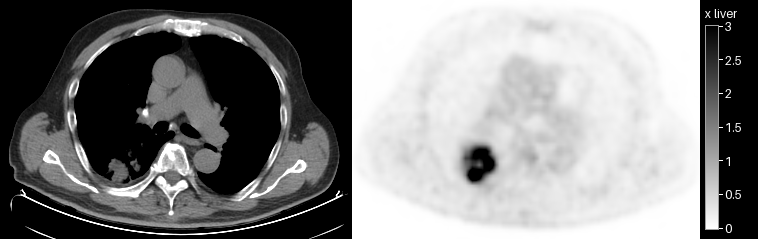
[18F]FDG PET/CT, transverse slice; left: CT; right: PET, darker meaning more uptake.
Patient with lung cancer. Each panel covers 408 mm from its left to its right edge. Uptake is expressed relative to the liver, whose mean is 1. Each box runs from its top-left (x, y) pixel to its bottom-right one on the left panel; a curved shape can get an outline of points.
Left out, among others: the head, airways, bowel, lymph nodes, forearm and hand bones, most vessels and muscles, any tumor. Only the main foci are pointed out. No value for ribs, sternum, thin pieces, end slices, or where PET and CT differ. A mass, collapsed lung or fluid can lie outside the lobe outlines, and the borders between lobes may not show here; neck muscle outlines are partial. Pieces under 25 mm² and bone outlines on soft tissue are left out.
Thoracic level.
Left lower lobe (199, 145) to (259, 194): mean uptake 0.2 times the liver's. The right lower lobe is at outline (141, 127) (148, 127) (155, 136) (164, 136) (169, 132) (173, 135) (159, 146) (146, 169) (147, 155) (139, 147) (139, 143) (116, 143) (116, 147) (111, 147) (108, 151) (111, 154) (107, 155) (106, 160) (110, 164) (106, 167) (111, 171) (109, 177) (117, 183) (102, 177) (91, 164) (85, 143) and (131, 175) to (140, 181), mean uptake 0.4 times the liver's. The right middle lobe is at (78, 102) to (114, 140). Left upper lobe, (190, 36) to (279, 168), mean uptake 0.2 times the liver's. Right upper lobe (76, 33) to (180, 133) and (81, 138) to (87, 145): mean uptake 0.2 times the liver's. Aorta (152, 56) to (183, 87) and (193, 148) to (219, 173): mean uptake 0.6 times the liver's. The pulmonary artery is at outline (190, 76) (199, 80) (204, 101) (226, 134) (225, 141) (220, 145) (205, 139) (184, 110) (167, 118) (146, 118) (147, 112) (153, 106) (162, 103), mean uptake 0.7 times the liver's. The left deep back muscles are at (176, 192) to (202, 213), mean uptake 0.3 times the liver's. The right deep back muscles are at (140, 189) to (166, 210), mean uptake 0.4 times the liver's. The left scapula is at outline (298, 160) (302, 160) (305, 163) (305, 168) (302, 171) (289, 172) (281, 177) (268, 191) (257, 196) (250, 196) (253, 193) (265, 191). Right scapula: outline (49, 150) (57, 155) (60, 163) (69, 174) (97, 191) (74, 181) (58, 164) (45, 161) (43, 157). The sternum is at (171, 19) to (204, 35). Vertebrae (parts of two levels), (158, 144) to (188, 175) and (157, 177) to (164, 182) and outline (157, 180) (170, 187) (185, 183) (186, 187) (174, 196) (170, 206) (168, 197) (156, 184) and (177, 181) to (184, 184), mean uptake 0.8 times the liver's. The right ribs are at (85, 44) to (108, 67) and (69, 80) to (78, 97) and (68, 112) to (76, 131) and (76, 145) to (89, 172) and outline (151, 169) (156, 170) (156, 175) (137, 196) (112, 193) (113, 189) (128, 188) (141, 182) (149, 175). The left ribs are at (239, 38) to (244, 43) and (271, 66) to (284, 92) and (280, 106) to (286, 125) and (268, 143) to (279, 167) and (234, 180) to (258, 200).
There is a focus of increased uptake in the right lung field, in or next to the right lower lobe (peak above 3 times the liver's mean, the top of the scale), at (110, 145) to (144, 183).